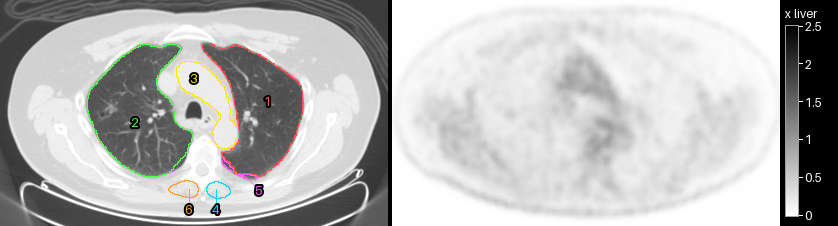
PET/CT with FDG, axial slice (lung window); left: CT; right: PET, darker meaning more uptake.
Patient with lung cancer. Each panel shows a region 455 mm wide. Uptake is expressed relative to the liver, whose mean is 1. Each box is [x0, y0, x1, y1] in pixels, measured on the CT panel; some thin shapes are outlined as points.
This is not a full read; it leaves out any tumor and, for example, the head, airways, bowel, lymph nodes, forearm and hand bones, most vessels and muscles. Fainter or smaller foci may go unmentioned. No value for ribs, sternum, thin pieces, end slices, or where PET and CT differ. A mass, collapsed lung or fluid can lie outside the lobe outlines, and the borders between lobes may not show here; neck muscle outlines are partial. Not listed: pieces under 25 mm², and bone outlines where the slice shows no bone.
Chest.
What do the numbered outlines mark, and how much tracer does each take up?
1: left upper lobe, mean uptake 0.2 times the liver's
2: right upper lobe, mean uptake 0.3 times the liver's
3: aorta, mean uptake 0.8 times the liver's
4: left deep back muscles, mean uptake 0.5 times the liver's
5: left lower lobe
6: right deep back muscles, mean uptake 0.4 times the liver's
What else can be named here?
Right lower lobe: [172, 156, 185, 170]
Left scapula: outline 330,113 335,114 334,122 329,127 325,138 317,151 298,168 290,182 276,185 282,180 289,178 299,165 317,148 325,134 326,119
Right scapula: outline 56,124 65,127 67,137 82,161 94,166 109,179 121,181 124,179 127,186 105,185 102,177 93,167 79,160 65,136 56,130
Sternum: [165, 25, 212, 41]
Vertebrae (parts of two levels): [192, 136, 215, 152] and outline 192,152 198,156 215,153 213,170 218,179 207,181 202,189 194,180 176,178 191,169
Right ribs: [105, 47, 131, 69] and [76, 94, 83, 109] and [79, 118, 90, 135] and outline 100,149 119,166 121,172 133,179 113,170 98,153 and [185, 159, 188, 165]
Left ribs: [248, 46, 274, 62] and [301, 79, 309, 93] and [304, 103, 312, 119] and [291, 131, 304, 157] and [247, 181, 270, 187]